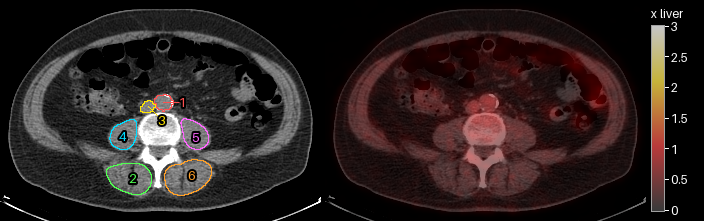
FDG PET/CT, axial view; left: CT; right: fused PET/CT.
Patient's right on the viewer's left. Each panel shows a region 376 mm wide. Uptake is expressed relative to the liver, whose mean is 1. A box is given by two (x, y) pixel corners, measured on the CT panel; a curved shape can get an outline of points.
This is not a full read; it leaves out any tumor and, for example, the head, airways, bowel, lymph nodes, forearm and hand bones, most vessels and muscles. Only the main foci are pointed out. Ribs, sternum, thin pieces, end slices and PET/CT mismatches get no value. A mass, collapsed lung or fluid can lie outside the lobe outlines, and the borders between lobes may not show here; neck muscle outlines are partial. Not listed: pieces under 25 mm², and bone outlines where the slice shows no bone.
Abdominal level.
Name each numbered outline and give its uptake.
1: aorta, about 0.8 x liver
2: right paraspinal muscles, about 0.3 x liver
3: IVC
4: right psoas muscle, about 0.3 x liver
5: left psoas muscle, about 0.4 x liver
6: left paraspinal muscles, about 0.3 x liver
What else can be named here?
Vertebrae (parts of two levels): (138, 113)-(180, 162) and outline (147, 155) (150, 155) (157, 162) (167, 155) (173, 159) (161, 169) (159, 186) (155, 186) (154, 168) (151, 164) (143, 161); about 0.6 x liver